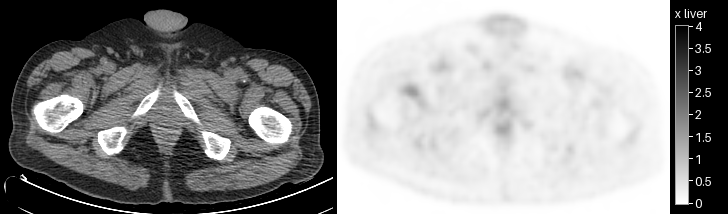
[18F]FDG PET/CT, axial view; CT on the left, PET in inverted gray scale on the right.
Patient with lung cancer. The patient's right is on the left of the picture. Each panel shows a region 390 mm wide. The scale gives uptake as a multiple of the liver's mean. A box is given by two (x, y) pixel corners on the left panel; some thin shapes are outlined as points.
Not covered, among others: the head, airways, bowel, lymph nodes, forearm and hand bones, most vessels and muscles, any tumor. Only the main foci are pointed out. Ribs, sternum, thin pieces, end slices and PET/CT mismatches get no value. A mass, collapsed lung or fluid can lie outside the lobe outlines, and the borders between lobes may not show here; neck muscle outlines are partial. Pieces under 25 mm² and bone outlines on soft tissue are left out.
Pelvis.
The left gluteus maximus is at (187, 151)-(298, 190), mean uptake 0.3 times the liver's. Right gluteus maximus, outline (33, 135) (55, 144) (82, 150) (98, 158) (140, 169) (146, 173) (147, 180) (144, 185) (131, 188) (72, 169) (36, 149) (30, 141), mean uptake 0.3 times the liver's. Left iliopsoas, (246, 86)-(263, 107), mean uptake 0.3 times the liver's. Right iliopsoas (72, 71)-(93, 96): mean uptake 0.5 times the liver's. The left inferior pubic (ischiopubic) ramus and ischium are at outline (174, 91) (188, 101) (204, 131) (229, 141) (228, 150) (221, 159) (206, 154) (203, 136) (185, 117) (173, 97), mean uptake 0.4 times the liver's. The right ischium is at (98, 127)-(125, 154), mean uptake 0.5 times the liver's. Right inferior pubic (ischiopubic) ramus: (134, 90)-(158, 116). Left femur (248, 107)-(292, 143): mean uptake 0.3 times the liver's. Right femur, (34, 94)-(83, 132), mean uptake 0.3 times the liver's.